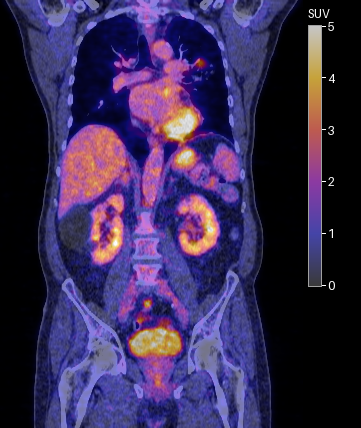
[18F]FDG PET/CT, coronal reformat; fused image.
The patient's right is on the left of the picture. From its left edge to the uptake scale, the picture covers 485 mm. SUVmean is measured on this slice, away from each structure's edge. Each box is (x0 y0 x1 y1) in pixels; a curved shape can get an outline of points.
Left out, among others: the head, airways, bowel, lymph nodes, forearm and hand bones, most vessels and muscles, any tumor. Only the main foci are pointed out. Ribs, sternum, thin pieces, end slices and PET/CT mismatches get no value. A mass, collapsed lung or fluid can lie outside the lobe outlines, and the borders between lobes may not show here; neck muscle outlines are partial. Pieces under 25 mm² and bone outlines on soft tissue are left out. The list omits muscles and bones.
The plane lies in the middle of the trunk.
On this slice:
Left adrenal gland: (169 176 174 185)
Right adrenal gland: (114 169 129 187)
Urinary bladder: (131 330 180 356); peak above SUV 5, the top of the scale
Left kidney: (178 195 219 254); SUVmean 3.4
Right kidney: (84 205 122 264) and (107 195 122 211); SUVmean 3.1
Liver: (57 126 125 217); SUVmean 2.7
Left lower lobe: (187 86 232 142) and (164 141 177 159); SUVmean 0.5
Right lower lobe: (68 84 147 164); SUVmean 0.5
Right middle lobe: (92 81 113 93)
Left upper lobe: (166 17 224 98); SUVmean 0.6
Right upper lobe: (73 17 136 87); SUVmean 0.5
Pancreas: (188 173 200 185); SUVmean 1.8
Spleen: (213 143 238 181); SUVmean 2.1
Stomach: (170 146 196 172); SUVmean 3.8
Myocardium: (166 107 198 136); above SUV 5, the top of the scale
Left atrium: (130 84 176 123); SUVmean 2.4
Left ventricle: (169 113 182 123)
Aorta: (142 146 163 204) and (153 41 172 57); SUVmean 2.3
Left iliac vein: outline 156,278 163,280 172,296 182,304 187,313 186,324 181,324 178,318 177,306 171,297 155,294 153,287; SUVmean 1.9
Right iliac vein: (117 278 135 322); SUVmean 2.0
Inferior vena cava: (130 120 136 127)
Portal and splenic vein: (190 165 203 174)
Pulmonary artery: (117 71 147 85) and (164 62 179 76); SUVmean 2.4
On PET there is increased uptake at (205 220 213 232) and (206 212 209 215), in or next to the left kidney (brightest of these: peak above SUV 5, the top of the scale). On PET there is increased uptake at (111 238 118 247) and (114 229 118 232), in or next to the right kidney (highest among them: peak above SUV 5, the top of the scale).
There is also increased uptake at (145 302 149 305) (peak SUV 4.6 in this picture), outside the named organs.